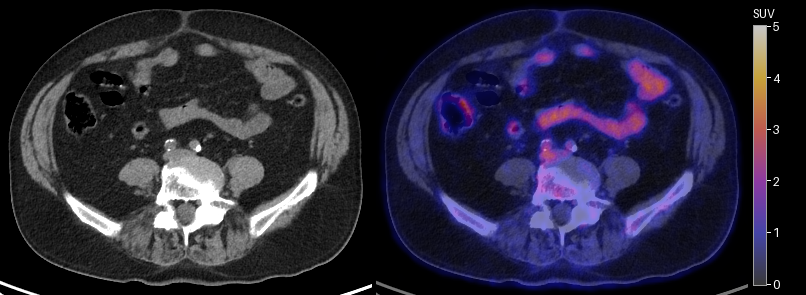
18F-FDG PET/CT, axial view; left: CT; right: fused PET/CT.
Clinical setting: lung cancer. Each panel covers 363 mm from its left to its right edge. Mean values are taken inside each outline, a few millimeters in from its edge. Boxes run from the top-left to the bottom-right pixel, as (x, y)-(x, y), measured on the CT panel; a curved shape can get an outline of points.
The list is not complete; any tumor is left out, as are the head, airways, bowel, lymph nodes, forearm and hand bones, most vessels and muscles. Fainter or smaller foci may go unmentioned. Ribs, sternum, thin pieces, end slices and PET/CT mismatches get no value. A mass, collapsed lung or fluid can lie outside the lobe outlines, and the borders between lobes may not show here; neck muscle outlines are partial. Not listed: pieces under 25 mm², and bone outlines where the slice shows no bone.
Lower abdomen, at the iliac crests.
The left common iliac artery is at (189, 140)-(200, 151). Right iliac artery at (164, 139)-(176, 150). Left common iliac vein: (174, 149)-(190, 156). The right common iliac vein is at (163, 151)-(173, 159). Left deep back muscles, (193, 229)-(248, 265), SUVmean 0.7. Right deep back muscles, (123, 221)-(180, 264), SUVmean 0.7. Left gluteus medius: (274, 208)-(302, 229). The left psoas is at (228, 157)-(260, 191), SUVmean 0.5. Right psoas (122, 159)-(156, 189): SUVmean 0.5. Left ilium outline (312, 172) (316, 174) (313, 190) (282, 212) (262, 232) (252, 234) (252, 218) (288, 197): SUVmean 1.2. Right ilium, outline (67, 194) (118, 225) (117, 232) (107, 235) (83, 221) (66, 200), SUVmean 1.2. Vertebra, outline (164, 168) (180, 169) (198, 184) (210, 185) (220, 198) (235, 204) (219, 218) (214, 213) (211, 218) (215, 222) (206, 221) (190, 231) (186, 244) (183, 227) (194, 223) (202, 201) (168, 199) (165, 203) (156, 203) and (157, 213)-(176, 228), SUVmean 1.4.